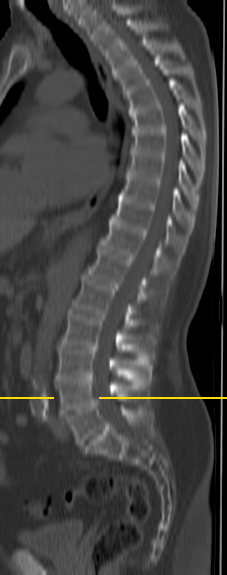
Sagittal CT along the spine; the yellow line, broken over the vertebra, marks the level of the next picture.
Level: L4.
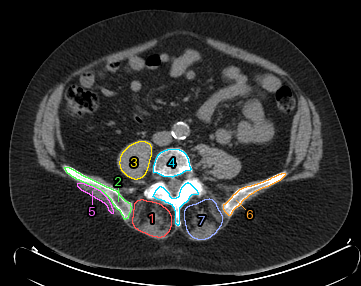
CT, axial slice, soft-tissue window.
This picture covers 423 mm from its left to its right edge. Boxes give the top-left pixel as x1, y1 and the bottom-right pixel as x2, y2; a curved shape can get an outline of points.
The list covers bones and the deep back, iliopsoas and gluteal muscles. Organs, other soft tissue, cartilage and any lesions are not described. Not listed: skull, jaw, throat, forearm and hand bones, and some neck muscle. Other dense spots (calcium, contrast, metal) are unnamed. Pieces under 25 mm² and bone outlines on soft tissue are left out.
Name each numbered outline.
1: right paraspinal muscles
2: right iliac bone
3: right psoas muscle
4: L4
5: right gluteus medius
6: left iliac bone
7: left paraspinal muscles
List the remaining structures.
Part of L5: x1=144 y1=184 x2=159 y2=197 and x1=191 y1=182 x2=205 y2=194
Left psoas muscle: x1=200 y1=147 x2=237 y2=178